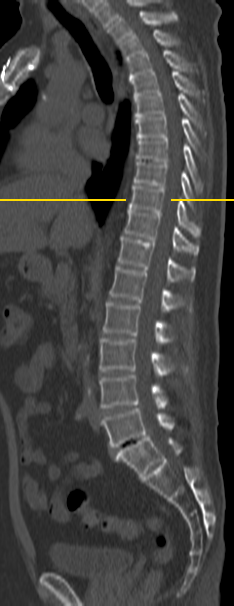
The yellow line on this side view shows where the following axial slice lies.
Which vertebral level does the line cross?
The slice is at T10.
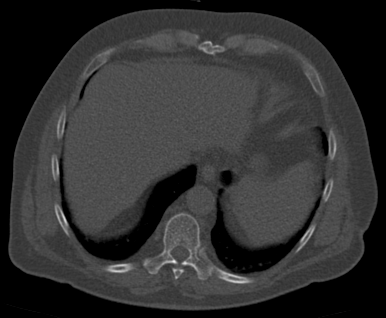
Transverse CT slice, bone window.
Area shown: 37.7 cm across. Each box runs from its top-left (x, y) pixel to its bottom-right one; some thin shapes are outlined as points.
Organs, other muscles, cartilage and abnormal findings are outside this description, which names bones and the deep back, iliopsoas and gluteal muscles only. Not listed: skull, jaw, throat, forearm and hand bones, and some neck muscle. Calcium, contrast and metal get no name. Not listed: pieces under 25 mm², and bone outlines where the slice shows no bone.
Part of T9 at (172, 267) to (184, 277). T10 vertebra: (146, 213) to (210, 279). Left 6th rib: (306, 66) to (324, 95). The left 7th rib is at (328, 130) to (334, 160). Left 8th rib at (323, 179) to (331, 202). Left 9th rib at (295, 226) to (314, 252). Left 10th rib: (209, 265) to (250, 283) and (200, 249) to (204, 257). The right 6th rib is at (83, 55) to (104, 77). Right 7th rib at (57, 110) to (65, 138). Right 8th rib: (52, 155) to (59, 180). Right 9th rib: (55, 204) to (68, 235). Right 10th rib at (106, 263) to (134, 272). The sternum is at (199, 44) to (213, 53). Left deep back muscles at (182, 272) to (230, 294). The right deep back muscles are at (126, 270) to (170, 286).